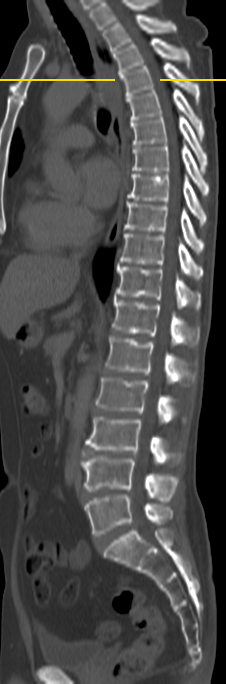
Sagittal CT along the spine; the yellow line, broken over the vertebra, marks the level of the next picture.
Level: T4.
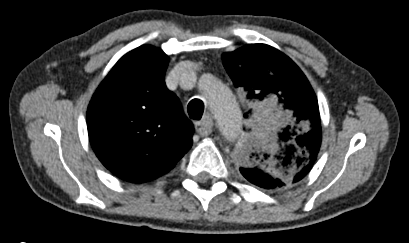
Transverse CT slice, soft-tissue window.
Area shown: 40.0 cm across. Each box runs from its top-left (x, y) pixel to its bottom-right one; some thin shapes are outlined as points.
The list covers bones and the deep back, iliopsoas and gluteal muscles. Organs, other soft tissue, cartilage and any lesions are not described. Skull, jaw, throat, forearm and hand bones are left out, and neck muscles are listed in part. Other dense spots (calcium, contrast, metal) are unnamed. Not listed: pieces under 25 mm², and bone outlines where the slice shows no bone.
Structures:
T4 vertebra: (187, 139) to (225, 176) and outline (184, 181) (189, 185) (196, 185) (200, 190) (211, 191) (224, 185) (225, 189) (215, 193) (204, 207) (200, 199) (191, 190) (184, 187)
Part of T5: (214, 182) to (225, 187) and (234, 196) to (239, 201) and (186, 181) to (196, 184)
Left 2nd rib: (243, 30) to (279, 49)
Left 3rd rib: (318, 93) to (328, 124)
Left 4th rib: (309, 154) to (325, 184)
Left 5th rib: (236, 185) to (271, 200)
Right 2nd rib: (103, 39) to (146, 75)
Right 3rd rib: (80, 117) to (86, 150)
Right 4th rib: (98, 171) to (123, 190)
Sternum: (175, 37) to (229, 53)
Left scapula: outline (358, 133) (365, 137) (363, 146) (347, 157) (341, 174) (314, 198) (309, 209) (305, 209) (313, 195) (328, 185) (339, 173) (350, 141)
Right scapula: outline (46, 124) (59, 128) (61, 155) (65, 164) (104, 206) (76, 199) (79, 194) (78, 184) (65, 168) (56, 141) (45, 133)
Left deep back muscles: (210, 196) to (248, 217)
Right deep back muscles: (160, 193) to (200, 215)